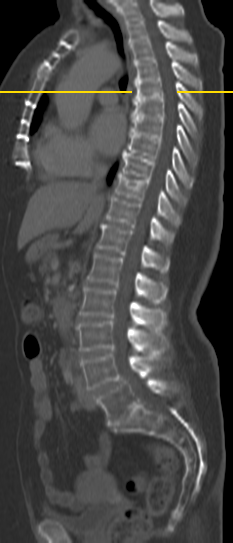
Sagittal CT along the spine; the yellow line, broken over the vertebra, marks the level of the next picture.
Level: T5.
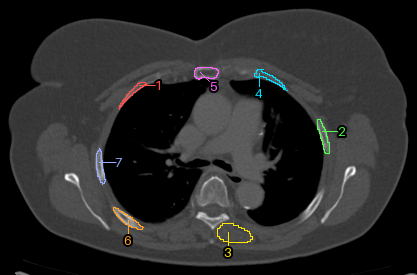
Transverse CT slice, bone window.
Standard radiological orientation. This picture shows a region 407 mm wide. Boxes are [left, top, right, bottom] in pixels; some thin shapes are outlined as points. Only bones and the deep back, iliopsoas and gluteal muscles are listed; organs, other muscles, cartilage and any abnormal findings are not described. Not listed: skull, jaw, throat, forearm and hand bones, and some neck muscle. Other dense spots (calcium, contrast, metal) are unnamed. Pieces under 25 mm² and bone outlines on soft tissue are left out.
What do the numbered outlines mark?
1: right 3rd rib
2: left 4th rib
3: left deep back muscles
4: left 3rd rib
5: sternum
6: right 5th rib
7: right 4th rib
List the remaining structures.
T5 vertebra: [197, 177, 229, 206] and [196, 213, 229, 229]
Left 5th rib: [298, 190, 323, 222]
Right 6th rib: [180, 201, 196, 221]
Left scapula: [321, 166, 355, 222]
Right scapula: [65, 172, 108, 228]
Right deep back muscles: [173, 222, 209, 241]